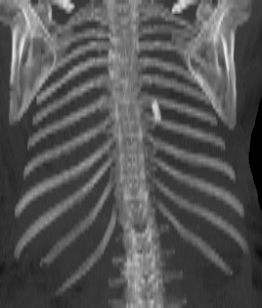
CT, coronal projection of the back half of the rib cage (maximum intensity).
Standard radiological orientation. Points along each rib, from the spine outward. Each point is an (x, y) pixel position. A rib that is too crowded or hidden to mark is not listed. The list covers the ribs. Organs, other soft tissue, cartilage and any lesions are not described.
Right 1st rib: (90, 9) (72, 18)
Left 1st rib: (173, 15)
Right 2nd rib: (93, 18)
Left 2nd rib: (192, 26)
Right 3rd rib: (94, 32) (74, 38)
Left 3rd rib: (152, 28) (172, 30)
Right 4th rib: (94, 45) (73, 54)
Left 4th rib: (152, 45) (173, 47)
Right 5th rib: (93, 62) (72, 73) (51, 89)
Left 5th rib: (152, 62) (172, 66) (192, 79)
Right 6th rib: (93, 82) (73, 94) (53, 107)
Left 6th rib: (151, 78) (173, 83) (194, 92)
Right 7th rib: (95, 106) (75, 116) (56, 126)
Left 7th rib: (152, 99) (174, 104) (196, 113)
Right 8th rib: (98, 129) (78, 141) (58, 151)
Left 8th rib: (155, 120) (177, 128) (199, 135)
Right 9th rib: (100, 152) (80, 168) (60, 180)
Left 9th rib: (158, 143) (180, 155) (200, 159)
Right 10th rib: (101, 171) (82, 193) (63, 205)
Left 10th rib: (159, 164) (180, 177) (202, 184)
Right 11th rib: (104, 196) (87, 221) (69, 237)
Left 11th rib: (160, 186) (184, 204) (207, 214)
Right 12th rib: (110, 229) (93, 258) (73, 278)
Left 12th rib: (164, 211) (190, 236) (213, 256)